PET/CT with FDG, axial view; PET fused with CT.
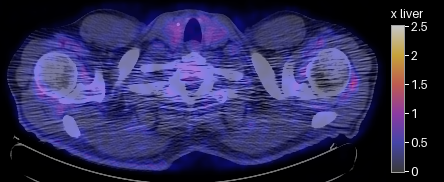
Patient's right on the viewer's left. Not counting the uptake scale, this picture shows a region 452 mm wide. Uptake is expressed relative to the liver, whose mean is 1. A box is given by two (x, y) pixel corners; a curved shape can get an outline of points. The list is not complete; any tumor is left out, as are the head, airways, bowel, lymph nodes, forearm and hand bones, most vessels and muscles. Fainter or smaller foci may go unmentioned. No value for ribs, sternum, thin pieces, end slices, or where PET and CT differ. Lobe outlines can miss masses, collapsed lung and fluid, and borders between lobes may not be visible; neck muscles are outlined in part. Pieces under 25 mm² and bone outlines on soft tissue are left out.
Lower neck and top of the chest.
Left thyroid lobe at (204, 27)-(211, 44). The right thyroid lobe is at (173, 26)-(183, 42). The left deep back muscles are at (197, 100)-(220, 126), mean uptake 0.5 times the liver's. Right deep back muscles, (158, 101)-(183, 128), mean uptake 0.3 times the liver's. Left clavicle, outline (254, 54) (268, 64) (287, 100) (278, 99) (267, 90) (255, 67), mean uptake 0.2 times the liver's. Right clavicle: (117, 51)-(137, 85). The left humerus is at (305, 49)-(350, 98), mean uptake 0.2 times the liver's. Right humerus (34, 52)-(77, 99): mean uptake 0.3 times the liver's. Left scapula (281, 63)-(317, 99) and (312, 111)-(336, 126): mean uptake 0.4 times the liver's. Right scapula, (57, 73)-(104, 103) and (62, 115)-(79, 136), mean uptake 0.5 times the liver's. The vertebrae (parts of three levels) are at (182, 53)-(204, 62) and (173, 65)-(216, 86) and (158, 80)-(186, 97) and (197, 86)-(210, 94) and (210, 91)-(225, 101). Right ribs at (140, 61)-(176, 72) and (130, 82)-(166, 93). Left ribs at (213, 68)-(241, 80) and (224, 89)-(234, 96).